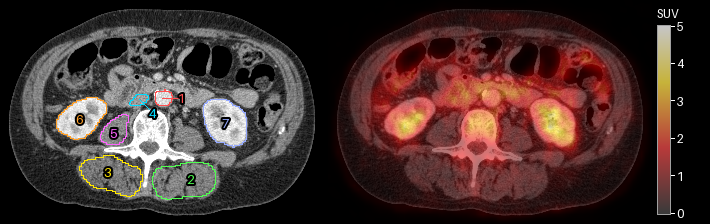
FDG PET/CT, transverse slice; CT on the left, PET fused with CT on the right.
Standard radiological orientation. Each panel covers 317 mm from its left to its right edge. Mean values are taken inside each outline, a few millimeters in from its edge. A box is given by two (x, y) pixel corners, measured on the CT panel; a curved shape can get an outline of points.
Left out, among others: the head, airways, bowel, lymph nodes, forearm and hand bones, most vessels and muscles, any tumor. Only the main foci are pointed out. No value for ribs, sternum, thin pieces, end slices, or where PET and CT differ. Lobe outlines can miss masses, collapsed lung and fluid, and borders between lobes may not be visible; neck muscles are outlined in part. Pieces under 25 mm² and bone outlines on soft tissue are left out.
Abdominal level.
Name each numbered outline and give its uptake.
1: aorta, SUVmean about 2.1
2: left deep back muscles, SUVmean about 0.7
3: right deep back muscles, SUVmean about 0.6
4: inferior vena cava
5: right psoas, SUVmean about 0.7
6: right kidney, SUVmean about 2.4
7: left kidney, SUVmean about 2.8
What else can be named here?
Left psoas: (173, 120)-(202, 150); SUVmean about 0.8
Vertebra: outline (147, 109) (165, 116) (169, 148) (192, 159) (152, 159) (146, 176) (146, 162) (139, 154) (131, 157) (119, 151) (104, 150) (129, 145) (134, 137) (133, 123) (137, 115); SUVmean about 2.5